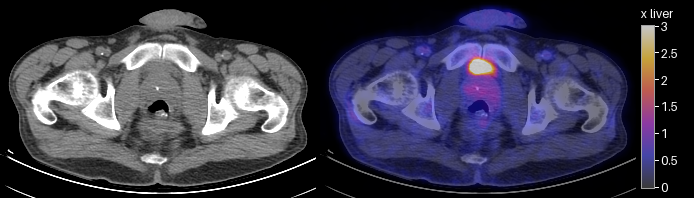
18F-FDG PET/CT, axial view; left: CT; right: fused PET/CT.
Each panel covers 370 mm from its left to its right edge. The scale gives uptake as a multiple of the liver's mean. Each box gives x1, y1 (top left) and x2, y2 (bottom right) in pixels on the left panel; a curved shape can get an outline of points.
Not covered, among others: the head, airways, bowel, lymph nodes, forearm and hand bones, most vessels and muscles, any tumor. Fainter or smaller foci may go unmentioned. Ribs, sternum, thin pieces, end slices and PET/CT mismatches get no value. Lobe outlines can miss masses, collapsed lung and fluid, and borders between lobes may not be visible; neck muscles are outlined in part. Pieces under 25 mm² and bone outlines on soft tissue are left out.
Pelvic level.
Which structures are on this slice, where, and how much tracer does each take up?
Anatomy and uptake:
- Urinary bladder: x1=144 y1=58 x2=177 y2=77; peak over 3 x liver, where the scale ends
- Left femoral artery: x1=222 y1=50 x2=230 y2=59
- Right femoral artery: x1=96 y1=46 x2=103 y2=54
- Left femoral vein: x1=215 y1=53 x2=221 y2=60
- Right femoral vein: x1=104 y1=49 x2=110 y2=54
- Left gluteus maximus: x1=172 y1=133 x2=289 y2=170; mean uptake 0.3 times the liver's
- Right gluteus maximus: x1=33 y1=125 x2=139 y2=168; mean uptake 0.3 times the liver's
- Right gluteus medius: x1=16 y1=78 x2=31 y2=101
- Left iliopsoas: x1=229 y1=56 x2=254 y2=73; mean uptake 0.4 times the liver's
- Right iliopsoas: x1=71 y1=51 x2=94 y2=65; mean uptake 0.4 times the liver's
- Left acetabulum and ischium: x1=202 y1=88 x2=237 y2=134; mean uptake 0.5 times the liver's
- Left pubic bone: x1=163 y1=44 x2=199 y2=71; mean uptake 0.6 times the liver's
- Right acetabulum and ischium: x1=82 y1=82 x2=119 y2=129; mean uptake 0.5 times the liver's
- Right pubic bone: x1=122 y1=44 x2=160 y2=69; mean uptake 0.6 times the liver's
- Coccyx or lowest sacrum: x1=145 y1=155 x2=164 y2=163
- Left femur: x1=223 y1=76 x2=287 y2=132; mean uptake 0.2 times the liver's
- Right femur: x1=33 y1=70 x2=98 y2=123; mean uptake 0.3 times the liver's